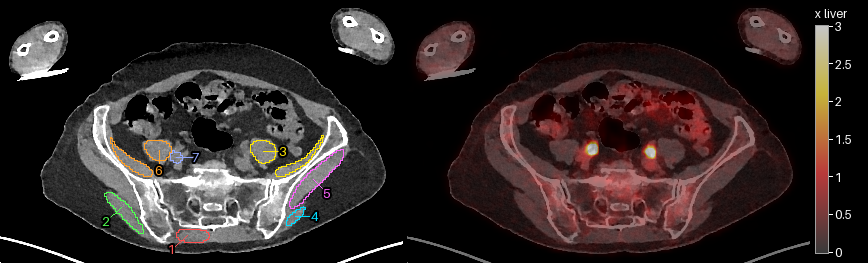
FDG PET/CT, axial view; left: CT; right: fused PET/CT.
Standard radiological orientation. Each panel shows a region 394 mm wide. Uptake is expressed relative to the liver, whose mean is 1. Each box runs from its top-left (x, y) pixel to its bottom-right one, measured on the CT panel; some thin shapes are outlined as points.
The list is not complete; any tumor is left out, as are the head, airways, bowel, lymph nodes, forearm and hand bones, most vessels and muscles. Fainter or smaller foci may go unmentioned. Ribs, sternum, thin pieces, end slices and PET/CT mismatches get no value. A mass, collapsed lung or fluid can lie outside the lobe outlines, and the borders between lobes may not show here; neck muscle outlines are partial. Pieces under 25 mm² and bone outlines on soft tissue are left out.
Pelvic level.
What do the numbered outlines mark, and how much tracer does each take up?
1: right deep back muscles, mean uptake 0.3 times the liver's
2: right gluteus maximus, mean uptake 0.3 times the liver's
3: left psoas and iliacus, mean uptake 0.2 times the liver's
4: left gluteus maximus
5: left gluteus medius, mean uptake 0.2 times the liver's
6: right psoas and iliacus, mean uptake 0.2 times the liver's
7: right iliac vein
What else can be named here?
Right iliac artery: (173, 143) to (182, 151)
Left iliac vein: (235, 157) to (252, 169)
Left deep back muscles: (218, 229) to (254, 240); mean uptake 0.3 times the liver's
Right gluteus medius: outline (81, 140) (88, 141) (98, 156) (123, 178) (134, 193) (137, 206) (130, 205) (87, 168) (79, 154); mean uptake 0.2 times the liver's
Right gluteus minimus: (93, 144) to (101, 156)
Left ilium: outline (331, 114) (345, 129) (347, 144) (302, 175) (290, 191) (281, 224) (272, 236) (263, 236) (257, 230) (257, 212) (268, 201) (271, 182) (295, 174) (314, 158) (325, 141) (326, 119); mean uptake 0.5 times the liver's
Right ilium: outline (99, 105) (109, 106) (104, 117) (104, 130) (110, 150) (128, 171) (153, 182) (158, 204) (166, 212) (170, 226) (169, 236) (164, 242) (159, 242) (147, 230) (141, 221) (138, 198) (127, 177) (99, 150) (91, 135) (93, 111); mean uptake 0.4 times the liver's
Sacrum: (154, 166) to (269, 230); mean uptake 0.4 times the liver's
There is also increased uptake at (180, 143) to (190, 154) and (238, 147) to (248, 157) (highest among them: peak over 3 x liver, where the scale ends).